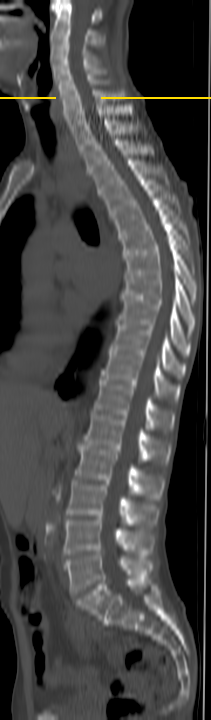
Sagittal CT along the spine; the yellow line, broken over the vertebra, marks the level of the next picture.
The line runs through the body of C6.
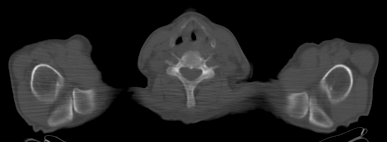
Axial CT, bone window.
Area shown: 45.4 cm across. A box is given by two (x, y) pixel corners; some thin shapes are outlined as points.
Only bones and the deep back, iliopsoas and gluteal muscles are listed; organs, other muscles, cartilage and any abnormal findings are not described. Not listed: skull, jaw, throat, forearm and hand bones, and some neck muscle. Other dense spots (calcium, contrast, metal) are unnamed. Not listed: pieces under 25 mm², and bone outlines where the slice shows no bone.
Labeled structures:
Part of C5: (190, 52)-(197, 54)
C6 vertebra: outline (187, 53) (203, 59) (209, 57) (205, 65) (209, 68) (217, 66) (212, 77) (202, 79) (196, 84) (192, 91) (194, 105) (189, 107) (185, 86) (178, 77) (167, 73) (169, 65) (166, 62) (172, 54) (180, 58)
Left clavicle: (289, 92)-(308, 116)
Right clavicle: (71, 89)-(93, 112)
Left humerus: (321, 63)-(352, 103)
Right humerus: (30, 63)-(63, 102)
Left scapula: (308, 94)-(331, 126)
Right scapula: (49, 92)-(73, 125)
Left deep back muscles (part): (197, 86)-(214, 104)
Right deep back muscles (part): (163, 83)-(181, 102)